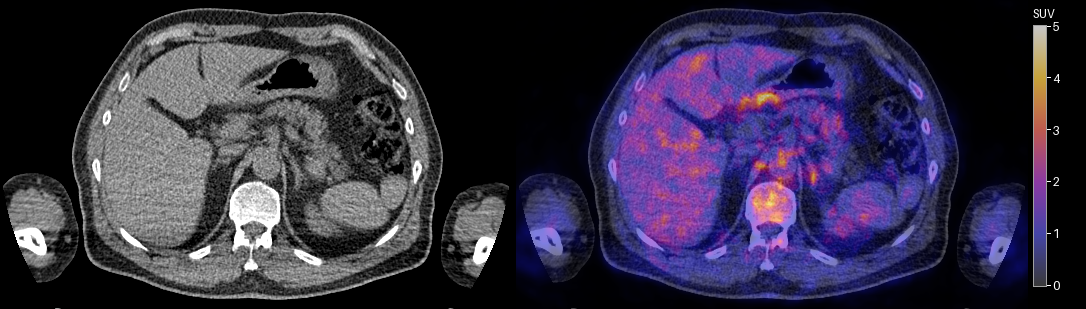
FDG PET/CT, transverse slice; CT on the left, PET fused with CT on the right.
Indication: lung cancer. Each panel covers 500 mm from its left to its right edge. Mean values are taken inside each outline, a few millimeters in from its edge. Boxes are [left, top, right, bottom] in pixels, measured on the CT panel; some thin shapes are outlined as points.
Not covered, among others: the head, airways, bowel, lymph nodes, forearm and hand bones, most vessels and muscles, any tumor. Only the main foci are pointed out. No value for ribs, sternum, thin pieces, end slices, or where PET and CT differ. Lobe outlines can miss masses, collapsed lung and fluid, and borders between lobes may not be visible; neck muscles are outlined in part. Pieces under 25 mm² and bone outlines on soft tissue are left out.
Abdomen.
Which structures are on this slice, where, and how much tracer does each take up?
Anatomy and uptake:
- Left adrenal gland: [291, 158, 305, 189]
- Right adrenal gland: [212, 158, 230, 168]
- Left kidney: [304, 203, 340, 235]; SUVmean about 1.6
- Liver: [103, 42, 287, 245]; SUVmean about 1.8
- Pancreas: outline 283,99 299,99 319,110 327,123 325,140 337,146 340,160 347,167 344,177 335,178 328,166 323,169 322,177 317,177 312,172 312,152 304,146 304,139 308,136 303,127 283,115 261,115 266,107; SUVmean about 1.5
- Spleen: [321, 176, 407, 228]; SUVmean about 1.3
- Stomach: [232, 55, 337, 105]; SUVmean about 0.8; within 1 cm of its outline or inside it: peak SUV 4.7 in this picture
- Aorta: [252, 149, 280, 178]; SUVmean about 2.2
- Inferior vena cava: [218, 141, 243, 155]; SUVmean about 1.1
- Portal and splenic vein: [220, 121, 247, 137] and [283, 124, 303, 143] and [308, 158, 313, 169]; SUVmean about 0.8
- Left deep back muscles: [261, 246, 330, 283]; SUVmean about 0.8
- Right deep back muscles: [164, 244, 243, 282]; SUVmean about 0.9
- Left humerus: [473, 236, 494, 263]; SUVmean about 0.7
- Right humerus: [14, 227, 46, 255]; SUVmean about 1.0
- Vertebrae (parts of two levels): [229, 183, 279, 249] and [237, 236, 248, 245] and [257, 236, 267, 246] and [244, 260, 256, 268]; SUVmean about 2.6
- Right ribs: [120, 72, 130, 89] and [103, 110, 110, 123] and [92, 158, 99, 178] and [120, 229, 146, 249] and [189, 247, 210, 258]
- Left ribs: [392, 79, 405, 97] and [406, 118, 413, 132] and [414, 161, 420, 180] and [377, 226, 397, 245] and [294, 250, 322, 265]